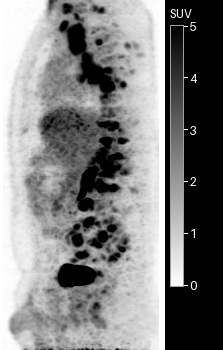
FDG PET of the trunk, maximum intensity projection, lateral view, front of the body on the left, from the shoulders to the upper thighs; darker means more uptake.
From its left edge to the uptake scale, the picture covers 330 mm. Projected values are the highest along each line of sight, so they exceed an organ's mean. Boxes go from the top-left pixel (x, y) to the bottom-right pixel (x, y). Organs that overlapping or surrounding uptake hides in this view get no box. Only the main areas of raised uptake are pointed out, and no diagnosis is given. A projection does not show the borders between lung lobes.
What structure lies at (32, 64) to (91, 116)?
Heart, peak SUV 3.5 in this picture.
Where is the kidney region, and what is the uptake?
At (70, 139) to (118, 203); peak above SUV 5, the top of the scale.
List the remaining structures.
Liver: (34, 104) to (125, 198); projected value about SUV 3.2
Urinary bladder: (53, 262) to (102, 293); peak above SUV 5, the top of the scale
An area of increased uptake lies at the level of the chest, covering (57, 20) to (115, 99); peak above SUV 5, the top of the scale. There is a focus of increased uptake at the level of the abdomen (peak above SUV 5, the top of the scale), at (77, 197) to (94, 212). Increased uptake at the level of the abdomen covers (90, 180) to (119, 194) (peak above SUV 5, the top of the scale). A focus of increased uptake lies at the level of the abdomen, at (98, 136) to (115, 149); peak above SUV 5, the top of the scale. Increased uptake at the level of the abdomen covers (97, 151) to (125, 179) (peak above SUV 5, the top of the scale). There is a focus of increased uptake at the level of the pelvis (peak above SUV 5, the top of the scale), at (97, 234) to (108, 242).